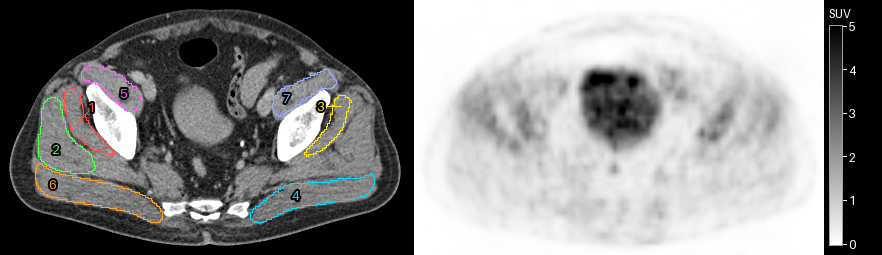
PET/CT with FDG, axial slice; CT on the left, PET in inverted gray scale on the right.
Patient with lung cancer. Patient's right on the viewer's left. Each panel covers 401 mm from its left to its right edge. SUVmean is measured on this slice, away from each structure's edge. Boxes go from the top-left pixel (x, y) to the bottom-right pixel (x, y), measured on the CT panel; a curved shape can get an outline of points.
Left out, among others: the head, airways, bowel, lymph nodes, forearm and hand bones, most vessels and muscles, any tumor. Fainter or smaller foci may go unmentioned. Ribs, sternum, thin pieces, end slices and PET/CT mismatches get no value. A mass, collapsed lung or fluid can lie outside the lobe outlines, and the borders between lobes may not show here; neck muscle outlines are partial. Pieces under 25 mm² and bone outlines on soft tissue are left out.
Pelvic level.
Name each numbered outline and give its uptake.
1: right gluteus minimus, SUVmean 2.0
2: right gluteus medius, SUVmean 1.0
3: left gluteus minimus, SUVmean 1.3
4: left gluteus maximus, SUVmean 0.6
5: right iliopsoas, SUVmean 1.0
6: right gluteus maximus, SUVmean 0.7
7: left iliopsoas, SUVmean 0.9
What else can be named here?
Left iliac artery: (266, 86) to (276, 97)
Right iliac artery: (130, 71) to (143, 82)
Left iliac vein: (257, 94) to (271, 116)
Right iliac vein: (141, 78) to (156, 99)
Left gluteus medius: (289, 100) to (374, 177); SUVmean 0.9
Left ilium: (277, 91) to (329, 161); SUVmean 1.8
Right ilium: (87, 84) to (135, 158); SUVmean 1.8
Sacrum: (190, 202) to (221, 221) and (162, 203) to (184, 215) and (228, 203) to (247, 216); SUVmean 0.9
There is increased uptake at (170, 72) to (224, 130) and (213, 76) to (224, 91) (brightest of these: peak above SUV 5, the top of the scale).